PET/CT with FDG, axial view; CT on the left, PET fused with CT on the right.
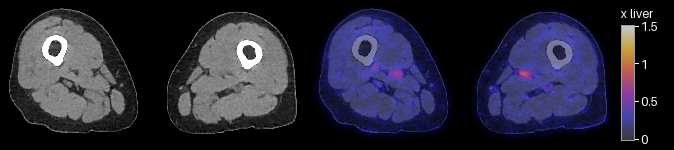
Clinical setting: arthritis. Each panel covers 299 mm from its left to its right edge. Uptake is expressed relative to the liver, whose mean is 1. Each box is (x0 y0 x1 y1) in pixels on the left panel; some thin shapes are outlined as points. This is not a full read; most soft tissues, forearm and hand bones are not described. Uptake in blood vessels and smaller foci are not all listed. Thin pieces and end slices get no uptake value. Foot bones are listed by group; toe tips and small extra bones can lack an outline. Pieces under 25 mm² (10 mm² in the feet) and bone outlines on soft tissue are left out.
The slice passes through the thighs.
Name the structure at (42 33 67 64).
Right femur, mean uptake 0.1 times the liver's.
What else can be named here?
Left femur: (236 38 262 68); mean uptake 0.1 times the liver's